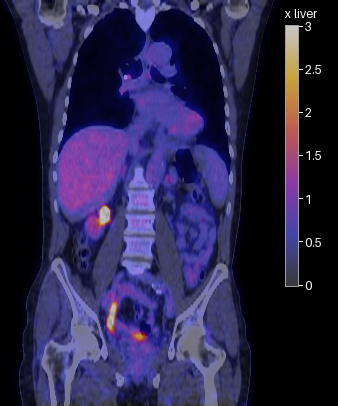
[18F]FDG PET/CT, coronal view; fused image.
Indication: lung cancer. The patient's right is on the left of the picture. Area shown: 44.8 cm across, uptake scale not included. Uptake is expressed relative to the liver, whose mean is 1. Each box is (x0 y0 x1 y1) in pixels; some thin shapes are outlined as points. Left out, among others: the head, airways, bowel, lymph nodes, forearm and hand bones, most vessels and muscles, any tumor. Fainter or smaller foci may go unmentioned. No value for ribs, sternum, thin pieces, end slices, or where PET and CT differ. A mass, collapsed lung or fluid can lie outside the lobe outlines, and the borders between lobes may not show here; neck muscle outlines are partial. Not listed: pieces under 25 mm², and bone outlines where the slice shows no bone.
The plane lies in the middle of the trunk.
Outlined structures:
- Left adrenal gland: (164 175 171 186)
- Right adrenal gland: (118 166 126 183)
- Urinary bladder: (130 331 146 336)
- Right kidney: (84 215 104 239); mean uptake 1.1 times the liver's
- Liver: (57 125 127 221); here 1.0 times the whole liver's mean
- Left lower lobe: (196 97 229 171); mean uptake 0.2 times the liver's
- Right lower lobe: (61 78 132 146); mean uptake 0.2 times the liver's
- Right middle lobe: (105 84 127 102)
- Left upper lobe: (150 9 223 108); mean uptake 0.2 times the liver's
- Right upper lobe: (72 9 143 83); mean uptake 0.2 times the liver's
- Spleen: (194 147 227 208); mean uptake 0.6 times the liver's
- Stomach: (169 150 173 155)
- Myocardium: outline 177,103 184,103 185,106 190,106 191,109 198,112 204,122 203,127 193,137 193,140 174,140 174,137 169,136 167,133 166,128 174,131 175,134 189,134 196,127 193,116 188,115 188,112 183,111 182,108 177,108
- Left atrium: (136 91 175 124); mean uptake 0.7 times the liver's
- Right atrium: (138 119 146 127)
- Left ventricle: (167 106 195 133); mean uptake 0.8 times the liver's
- Aorta: (147 150 163 183) and (149 44 171 61); mean uptake 0.7 times the liver's
- Left iliac artery: (152 278 164 293) and (166 297 171 305); mean uptake 0.6 times the liver's
- Right iliac artery: (102 290 110 305)
- Left iliac vein: (139 272 153 283) and (164 306 172 318)
- Right iliac vein: outline 118,272 123,272 123,274 118,281 118,286 114,290 110,311 106,314 105,306 110,299 111,287
- Inferior vena cava: (125 122 148 152)
- Pulmonary artery: (123 78 146 90) and (162 69 174 77); mean uptake 0.7 times the liver's
- Left gluteus medius: (216 281 234 339); mean uptake 0.3 times the liver's
- Right gluteus medius: (34 272 58 346); mean uptake 0.3 times the liver's
- Left gluteus minimus: (205 290 220 343); mean uptake 0.3 times the liver's
- Right gluteus minimus: (52 284 71 339); mean uptake 0.4 times the liver's
- Left iliopsoas: outline 157,215 162,215 165,227 172,240 173,249 179,262 183,296 189,297 190,294 193,294 194,290 198,290 203,281 210,275 206,289 203,290 201,296 192,305 185,308 184,311 180,311 179,314 175,311 163,278 158,271 155,224; mean uptake 0.2 times the liver's
- Right iliopsoas: outline 119,209 121,209 123,215 121,249 113,277 99,300 97,308 93,311 73,289 67,269 87,290 95,289 93,280 94,265 106,234; mean uptake 0.3 times the liver's
- Left ilium and acetabulum: outline 220,262 225,265 227,274 226,277 218,281 207,300 202,315 204,333 201,336 188,333 181,340 181,343 174,344 173,349 178,353 179,358 176,355 173,358 169,358 168,353 172,343 174,325 179,315 182,315 190,306 193,306 196,300 202,296 213,277 216,265 219,265; mean uptake 0.3 times the liver's
- Left inferior pubic (ischiopubic) ramus: (152 375 159 386)
- Right ilium and acetabulum: outline 54,259 61,259 67,280 71,284 74,293 96,315 105,344 105,358 102,355 98,355 97,358 97,353 101,347 96,346 89,336 74,336 71,333 73,309 62,281 59,280 56,272 51,268; mean uptake 0.3 times the liver's
- Right inferior pubic (ischiopubic) ramus: (116 372 123 386)
- Left clavicle: (191 0 198 8)
- Right clavicle: (88 6 97 15)
- Left femur: (177 334 225 405); mean uptake 0.1 times the liver's
- Right femur: (42 334 97 405); mean uptake 0.3 times the liver's
- Left humerus: (226 0 247 18); mean uptake 0.1 times the liver's
- Right humerus: (38 0 66 24); mean uptake 0.1 times the liver's
- Right scapula: (53 22 62 27) and (78 6 83 11)
- Vertebrae (parts of 8 levels): (131 0 136 2) and (153 0 159 2) and (132 3 157 24) and (140 25 148 30) and (130 169 147 186) and (127 191 153 208) and (124 215 154 233) and (123 237 153 258) and (123 262 148 271); mean uptake 0.7 times the liver's
- Right ribs: (120 3 126 8) and (84 28 91 36) and (73 53 77 65) and (67 78 70 86) and (65 97 67 105) and (63 112 66 124) and (58 131 62 143) and (53 153 56 161) and (53 172 55 180) and (54 200 56 211)
- Left ribs: (159 3 168 8) and (194 16 204 27) and (213 44 217 52) and (220 66 223 77) and (224 87 226 96) and (225 106 228 115) and (225 122 229 133) and (229 147 232 158) and (229 172 232 183) and (226 203 230 214)
On PET there is increased uptake at (98 206 109 224), in or next to the right kidney (peak over 3 x liver, where the scale ends).
There is also increased uptake at (106 303 116 330) (peak over 3 x liver, where the scale ends), outside the named organs.